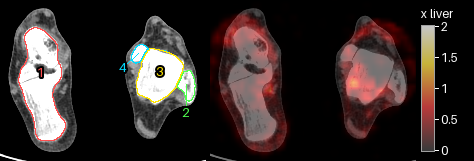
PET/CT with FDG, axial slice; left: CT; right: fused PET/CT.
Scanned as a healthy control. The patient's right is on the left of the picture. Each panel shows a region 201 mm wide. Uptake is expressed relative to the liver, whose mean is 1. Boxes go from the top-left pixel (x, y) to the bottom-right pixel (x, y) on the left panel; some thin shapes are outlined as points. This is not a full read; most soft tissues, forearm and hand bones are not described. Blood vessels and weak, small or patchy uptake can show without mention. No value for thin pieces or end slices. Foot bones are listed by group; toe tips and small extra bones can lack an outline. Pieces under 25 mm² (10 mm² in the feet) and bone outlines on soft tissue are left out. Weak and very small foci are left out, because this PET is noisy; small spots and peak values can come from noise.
Ankle or foot level.
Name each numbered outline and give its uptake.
1: right tarsal bones, mean uptake 0.1 times the liver's
2: left fibula, mean uptake 0.1 times the liver's
3: left tarsal bones, mean uptake 0.2 times the liver's
4: left tibia